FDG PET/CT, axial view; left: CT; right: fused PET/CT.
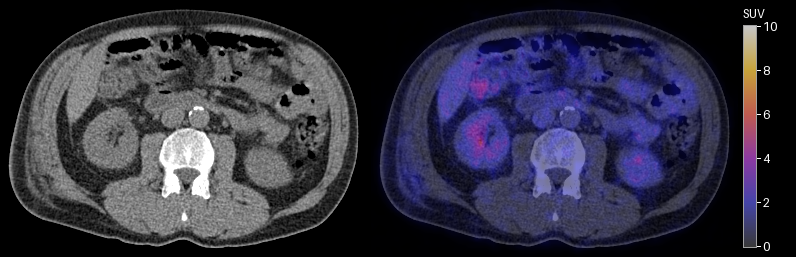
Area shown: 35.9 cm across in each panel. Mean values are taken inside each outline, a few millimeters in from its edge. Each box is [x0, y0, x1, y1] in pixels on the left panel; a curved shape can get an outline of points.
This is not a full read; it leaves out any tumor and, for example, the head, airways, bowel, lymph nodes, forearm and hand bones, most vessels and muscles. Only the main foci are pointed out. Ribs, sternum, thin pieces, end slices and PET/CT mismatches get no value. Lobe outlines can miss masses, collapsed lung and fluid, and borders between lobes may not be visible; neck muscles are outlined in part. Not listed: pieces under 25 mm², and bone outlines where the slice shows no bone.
The slice passes through the abdomen.
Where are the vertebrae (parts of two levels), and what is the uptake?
At [159, 129, 212, 197] and [173, 183, 178, 191] and [192, 184, 200, 194]; SUVmean about 1.3.
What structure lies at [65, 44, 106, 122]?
Liver, SUVmean about 2.1.
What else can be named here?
Inferior vena cava: [161, 107, 184, 126]; SUVmean about 1.8
Left deep back muscles: [192, 192, 263, 234]; SUVmean about 0.6
Right deep back muscles: [110, 191, 180, 233]; SUVmean about 0.6
Left psoas: [213, 135, 232, 179]; SUVmean about 0.8
Left kidney: [245, 149, 289, 186]; SUVmean about 2.1
Right kidney: [82, 107, 137, 168]; SUVmean about 2.5
Aorta: [189, 106, 209, 126]; SUVmean about 1.3
Right psoas: [141, 134, 161, 177]; SUVmean about 0.7
On PET there is increased uptake at [106, 137, 111, 146], in or next to the right kidney (peak SUV 5.2 in this picture).
There is also increased uptake at [109, 83, 114, 90] (peak SUV 4.3 in this picture).